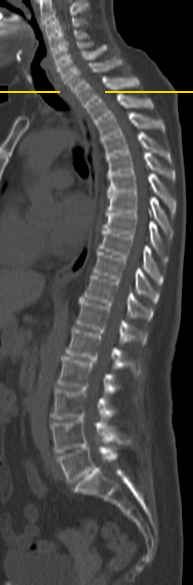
Sagittal CT along the spine; the yellow line, broken over the vertebra, marks the level of the next picture.
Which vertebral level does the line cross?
The line runs through the body of T1.
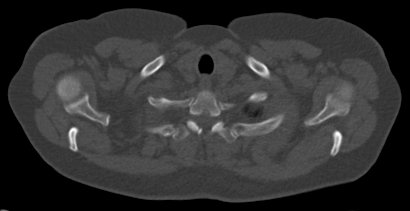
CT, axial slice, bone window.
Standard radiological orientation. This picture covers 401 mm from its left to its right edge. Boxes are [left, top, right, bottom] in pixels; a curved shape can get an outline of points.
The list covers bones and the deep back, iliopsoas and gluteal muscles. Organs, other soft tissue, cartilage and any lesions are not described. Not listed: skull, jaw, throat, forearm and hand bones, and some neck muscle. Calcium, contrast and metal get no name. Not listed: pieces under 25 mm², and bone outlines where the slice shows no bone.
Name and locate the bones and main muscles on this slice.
Part of C7: [198, 91, 213, 96]. T1 vertebra at [189, 97, 220, 115] and [190, 125, 202, 133]. Part of T2: [212, 122, 236, 141] and [172, 127, 188, 140] and [187, 121, 197, 127]. Left 1st rib at [249, 93, 266, 101] and [220, 102, 230, 108]. The left 2nd rib is at [232, 114, 282, 135]. The right 1st rib is at [149, 97, 188, 107]. Right 2nd rib at [149, 125, 174, 135]. The left clavicle is at [246, 56, 270, 79]. Right clavicle: [140, 55, 164, 79]. Left humerus: [332, 82, 354, 101]. Right humerus at [55, 75, 84, 102]. Left scapula at [305, 93, 350, 125] and [329, 128, 342, 155]. Right scapula at [63, 92, 109, 125] and [67, 126, 79, 151]. The left deep back muscles are at [209, 136, 237, 161]. Right deep back muscles: [172, 134, 199, 160].